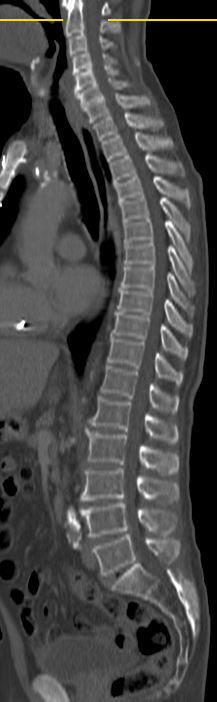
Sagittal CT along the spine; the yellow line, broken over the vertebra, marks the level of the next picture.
The line runs through the body of C2.
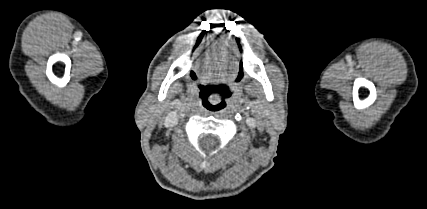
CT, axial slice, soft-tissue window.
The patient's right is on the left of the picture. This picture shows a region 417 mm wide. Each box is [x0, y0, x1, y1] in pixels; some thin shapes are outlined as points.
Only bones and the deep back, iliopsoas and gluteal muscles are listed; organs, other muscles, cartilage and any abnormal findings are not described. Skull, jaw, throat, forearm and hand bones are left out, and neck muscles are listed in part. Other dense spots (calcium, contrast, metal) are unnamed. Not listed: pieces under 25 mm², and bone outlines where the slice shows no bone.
| Structure | Location |
|---|---|
| C2 vertebra | [186, 116, 235, 144] |
| left humerus | [353, 77, 375, 108] |
| right humerus | [46, 52, 70, 86] |